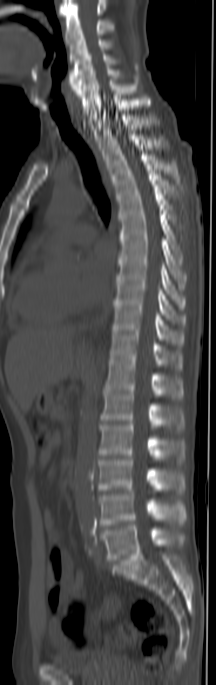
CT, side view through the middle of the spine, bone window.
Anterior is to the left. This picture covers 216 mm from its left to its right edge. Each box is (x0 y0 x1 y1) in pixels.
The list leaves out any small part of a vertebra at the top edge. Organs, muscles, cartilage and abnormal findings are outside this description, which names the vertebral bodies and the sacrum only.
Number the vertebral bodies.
Vertebral levels from the top down:
C2: (66 0 84 39) (only partly shown)
C3: (70 40 87 55)
C4: (74 55 91 74)
C5: (74 73 95 90)
C6: (81 85 98 101)
C7: (85 100 101 116)
T1: (94 119 109 135)
T2: (99 138 119 156)
T3: (107 160 128 174)
T4: (115 178 136 194)
T5: (117 195 142 214)
T6: (121 215 146 234)
T7: (121 238 147 259)
T8: (120 260 146 279)
T9: (116 285 143 304)
T10: (114 309 141 329)
T11: (112 335 138 359)
T12: (107 365 135 389)
L1: (103 395 133 419)
L2: (100 425 133 454)
L3: (100 460 132 489)
L4: (100 495 134 524)
L5: (104 525 138 559)
Sacrum and coccyx: (113 550 193 669)